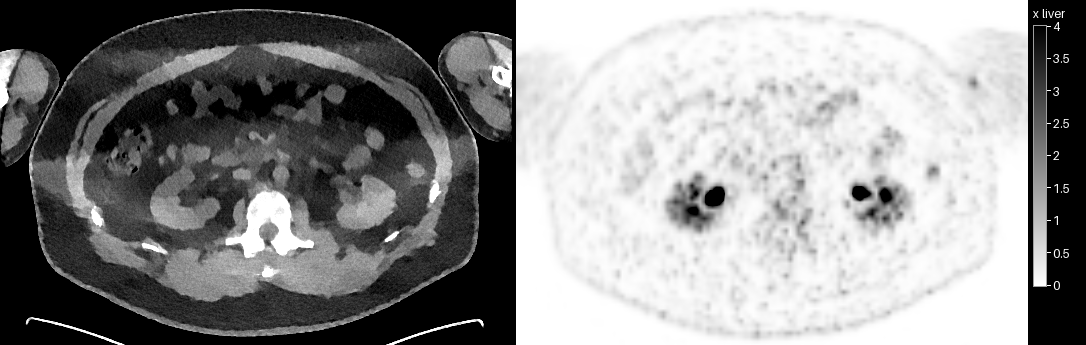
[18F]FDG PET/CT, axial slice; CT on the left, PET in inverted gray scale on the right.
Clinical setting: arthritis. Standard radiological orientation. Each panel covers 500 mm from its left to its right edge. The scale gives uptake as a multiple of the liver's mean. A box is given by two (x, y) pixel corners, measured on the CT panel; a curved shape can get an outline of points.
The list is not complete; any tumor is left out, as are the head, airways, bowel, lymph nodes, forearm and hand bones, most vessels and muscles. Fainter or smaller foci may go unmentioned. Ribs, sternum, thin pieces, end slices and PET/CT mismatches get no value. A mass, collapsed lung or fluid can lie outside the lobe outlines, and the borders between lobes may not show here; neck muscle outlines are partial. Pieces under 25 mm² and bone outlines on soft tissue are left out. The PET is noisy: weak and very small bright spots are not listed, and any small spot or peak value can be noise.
Abdominal level.
| Structure | Location | Uptake |
|---|---|---|
| left kidney | (338, 177)-(397, 228) | mean uptake 2.0 times the liver's |
| right kidney | (150, 168)-(218, 228) | mean uptake 2.2 times the liver's |
| aorta | (273, 165)-(289, 184) | mean uptake 1.0 times the liver's |
| inferior vena cava | (233, 168)-(252, 179) | - |
| left deep back muscles | (277, 246)-(371, 293) | mean uptake 0.2 times the liver's |
| right deep back muscles | (171, 249)-(260, 297) | mean uptake 0.2 times the liver's |
| left psoas | (294, 200)-(307, 228) | - |
| right psoas | (234, 201)-(242, 226) | - |
| vertebrae (parts of two levels) | outline (261, 193) (278, 193) (284, 197) (291, 214) (289, 230) (302, 242) (311, 242) (311, 247) (299, 245) (287, 248) (284, 253) (278, 242) (272, 242) (279, 235) (279, 228) (271, 221) (258, 226) (257, 233) (263, 242) (256, 242) (248, 256) (238, 242) (226, 244) (227, 239) (244, 235) (249, 225) (250, 203) and (255, 245)-(263, 250) and (276, 246)-(283, 253) and (262, 269)-(271, 276) | mean uptake 1.0 times the liver's |
| right ribs | (91, 204)-(102, 225) and (141, 243)-(161, 251) | - |
| left ribs | (429, 181)-(439, 200) and (386, 231)-(397, 240) | - |
On PET there is increased uptake at (336, 184)-(356, 200), (344, 186)-(381, 222) and (365, 213)-(373, 222), in or next to the left kidney (brightest of these: peak above 4 times the liver's mean, the top of the scale). On PET there is increased uptake at (155, 182)-(195, 229), (158, 212)-(162, 218) and (187, 186)-(208, 208), in or next to the right kidney (brightest of these: peak above 4 times the liver's mean, the top of the scale).